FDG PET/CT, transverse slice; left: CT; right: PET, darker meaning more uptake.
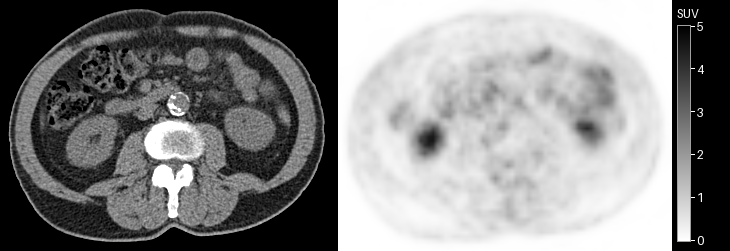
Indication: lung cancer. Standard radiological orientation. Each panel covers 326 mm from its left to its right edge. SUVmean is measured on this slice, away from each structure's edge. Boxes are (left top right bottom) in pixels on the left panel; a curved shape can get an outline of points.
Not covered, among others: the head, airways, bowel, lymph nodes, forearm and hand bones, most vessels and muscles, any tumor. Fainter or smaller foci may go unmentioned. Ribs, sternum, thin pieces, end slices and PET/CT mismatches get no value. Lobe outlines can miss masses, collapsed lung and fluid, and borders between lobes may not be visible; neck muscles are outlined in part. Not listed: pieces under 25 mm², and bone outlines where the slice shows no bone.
Abdominal level.
[{"structure": "left kidney", "location": "(225 107 275 150)", "uptake": "mean SUV 2.2"}, {"structure": "right kidney", "location": "(66 116 116 166)", "uptake": "mean SUV 2.1"}, {"structure": "aorta", "location": "(168 91 188 115)", "uptake": "mean SUV 1.6"}, {"structure": "IVC", "location": "(137 105 156 120)"}, {"structure": "left paraspinal muscles", "location": "(180 179 233 223)", "uptake": "mean SUV 0.8"}, {"structure": "right paraspinal muscles", "location": "(109 184 164 226)", "uptake": "mean SUV 0.6"}, {"structure": "left psoas muscle", "location": "(205 125 224 169)", "uptake": "mean SUV 0.8"}, {"structure": "right psoas muscle", "location": "(116 133 142 173)", "uptake": "mean SUV 0.8"}, {"structure": "vertebrae (parts of two levels)", "location": "(145 122 185 158) and (183 164 193 180) and (153 165 167 184) and (159 168 188 217)", "uptake": "mean SUV 1.2"}]
On PET there is increased uptake at (87 132 97 146), in or next to the right kidney (SUV up to 4.6 here).